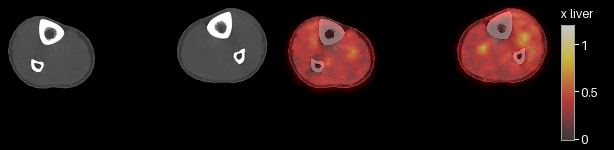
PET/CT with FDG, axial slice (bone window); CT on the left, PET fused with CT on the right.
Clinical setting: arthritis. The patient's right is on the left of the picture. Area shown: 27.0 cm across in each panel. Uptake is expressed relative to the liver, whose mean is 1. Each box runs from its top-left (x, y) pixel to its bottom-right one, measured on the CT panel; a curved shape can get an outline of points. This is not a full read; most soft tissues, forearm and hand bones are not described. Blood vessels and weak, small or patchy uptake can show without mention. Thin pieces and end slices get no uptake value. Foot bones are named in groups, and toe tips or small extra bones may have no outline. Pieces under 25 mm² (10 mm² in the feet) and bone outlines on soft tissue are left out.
Lower legs.
Outlined structures:
Left fibula: (234, 48) to (245, 62)
Right fibula: (30, 59) to (44, 71)
Left tibia: (208, 11) to (233, 38); about 0.1 x liver
Right tibia: (39, 17) to (64, 44); about 0.1 x liver